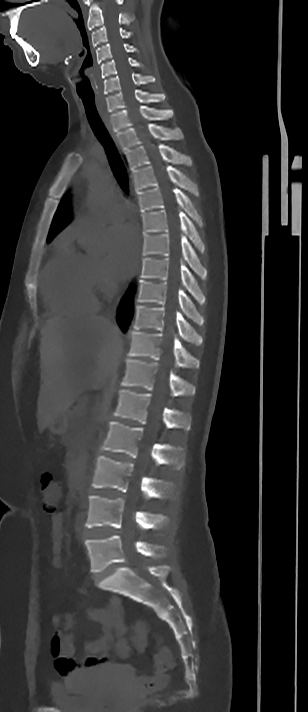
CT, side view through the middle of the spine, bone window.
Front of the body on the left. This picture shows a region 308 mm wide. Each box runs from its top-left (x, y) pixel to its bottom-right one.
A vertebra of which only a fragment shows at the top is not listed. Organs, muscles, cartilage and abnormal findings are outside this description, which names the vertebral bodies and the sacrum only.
Vertebral bodies, top to bottom:
C2: (87, 4) to (104, 27) (with the dens)
C3: (91, 27) to (107, 40)
C4: (97, 44) to (111, 57)
C5: (102, 60) to (115, 73)
C6: (105, 76) to (118, 88)
C7: (107, 93) to (123, 106)
T1: (110, 110) to (128, 126)
T2: (118, 128) to (137, 146)
T3: (127, 147) to (148, 165)
T4: (133, 166) to (154, 186)
T5: (139, 188) to (162, 207)
T6: (142, 210) to (167, 229)
T7: (144, 232) to (168, 253)
T8: (142, 256) to (168, 277)
T9: (139, 280) to (167, 301)
T10: (135, 304) to (164, 327)
T11: (130, 330) to (159, 356)
T12: (124, 358) to (156, 387)
L1: (116, 388) to (149, 419)
L2: (105, 422) to (141, 453)
L3: (94, 455) to (132, 489)
L4: (88, 496) to (123, 525)
L5: (87, 534) to (123, 571)
Sacrum and coccyx: (97, 566) to (197, 697)